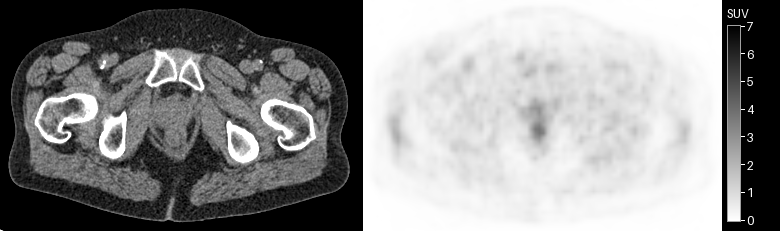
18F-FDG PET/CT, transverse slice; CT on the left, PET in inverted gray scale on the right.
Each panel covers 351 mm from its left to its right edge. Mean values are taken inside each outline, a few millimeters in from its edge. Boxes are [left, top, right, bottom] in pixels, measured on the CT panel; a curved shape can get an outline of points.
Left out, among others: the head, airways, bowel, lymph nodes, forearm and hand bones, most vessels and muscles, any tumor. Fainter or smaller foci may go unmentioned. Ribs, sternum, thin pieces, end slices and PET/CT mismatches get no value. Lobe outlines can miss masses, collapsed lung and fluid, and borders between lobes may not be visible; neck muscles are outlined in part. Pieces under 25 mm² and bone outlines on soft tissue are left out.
Pelvic level.
Anatomy and uptake:
Left femoral artery: [253, 60, 261, 69]
Right femoral artery: [99, 56, 106, 67]
Left femoral vein: [241, 60, 250, 70]
Right femoral vein: [108, 56, 115, 63]
Left gluteus maximus: [194, 148, 323, 203]; SUVmean 0.6
Right gluteus maximus: [31, 144, 156, 200]; SUVmean 0.6
Left iliopsoas: [261, 73, 290, 95]; SUVmean 0.9
Right iliopsoas: [68, 65, 93, 86]; SUVmean 0.9
Left ischium: [227, 120, 258, 163]; SUVmean 1.0
Left pubic body: [179, 56, 203, 90]; SUVmean 1.3
Right ischium: [99, 111, 126, 158]; SUVmean 0.9
Right pubic bone: [147, 51, 176, 87]; SUVmean 1.4
Left femur: [260, 99, 315, 149]; SUVmean 0.5
Right femur: [34, 92, 98, 142]; SUVmean 0.5